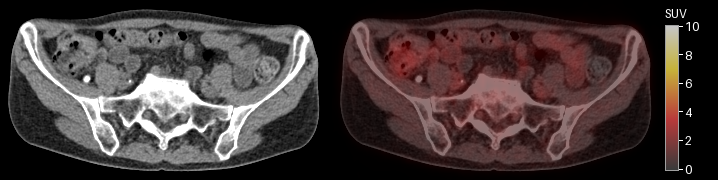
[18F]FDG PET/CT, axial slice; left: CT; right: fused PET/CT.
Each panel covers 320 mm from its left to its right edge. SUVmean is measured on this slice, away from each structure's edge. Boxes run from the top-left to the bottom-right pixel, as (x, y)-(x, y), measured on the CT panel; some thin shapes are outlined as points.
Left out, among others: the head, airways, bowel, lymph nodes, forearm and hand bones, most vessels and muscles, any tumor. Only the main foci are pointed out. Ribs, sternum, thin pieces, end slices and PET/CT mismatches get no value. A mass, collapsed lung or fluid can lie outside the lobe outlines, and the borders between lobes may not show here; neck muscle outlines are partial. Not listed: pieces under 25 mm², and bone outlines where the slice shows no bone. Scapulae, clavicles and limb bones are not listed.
Pelvis.
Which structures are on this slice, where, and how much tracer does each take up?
Anatomy and uptake:
Right iliac artery: (120, 70)-(127, 77)
Left iliac vein: (202, 84)-(215, 97)
Right iliac vein: (119, 78)-(129, 89)
Left deep back muscles: (168, 138)-(210, 161); SUVmean 0.8
Right deep back muscles: (120, 133)-(156, 160); SUVmean 0.7
Left gluteus maximus: (240, 135)-(261, 151)
Right gluteus maximus: (53, 118)-(93, 148); SUVmean 0.7
Left gluteus medius: outline (310, 61) (315, 67) (312, 80) (292, 108) (252, 137) (242, 138) (242, 130) (250, 116) (287, 87); SUVmean 0.8
Right gluteus medius: outline (20, 55) (78, 105) (89, 121) (89, 128) (83, 128) (66, 115) (54, 111) (37, 97) (20, 69); SUVmean 0.9
Left iliopsoas: outline (288, 53) (290, 66) (286, 75) (266, 94) (246, 103) (236, 103) (216, 91) (208, 80) (214, 67) (224, 64) (230, 69) (234, 89) (239, 92) (253, 89) (272, 81) (281, 72); SUVmean 0.9
Right iliopsoas: outline (43, 55) (57, 72) (83, 84) (94, 83) (99, 64) (113, 65) (121, 77) (110, 91) (98, 95) (79, 94) (48, 69); SUVmean 1.1
Left hip bone: outline (298, 29) (308, 35) (309, 41) (300, 70) (277, 93) (250, 112) (240, 126) (236, 148) (228, 159) (220, 160) (215, 146) (220, 135) (231, 125) (235, 107) (262, 100) (291, 71) (294, 37); SUVmean 0.8
Right hip bone: outline (26, 21) (35, 24) (36, 48) (45, 68) (74, 94) (98, 98) (99, 117) (110, 124) (117, 140) (111, 156) (103, 152) (95, 140) (82, 104) (52, 82) (32, 60) (20, 33) (20, 26); SUVmean 0.8
Sacrum: (99, 77)-(231, 149); SUVmean 1.1